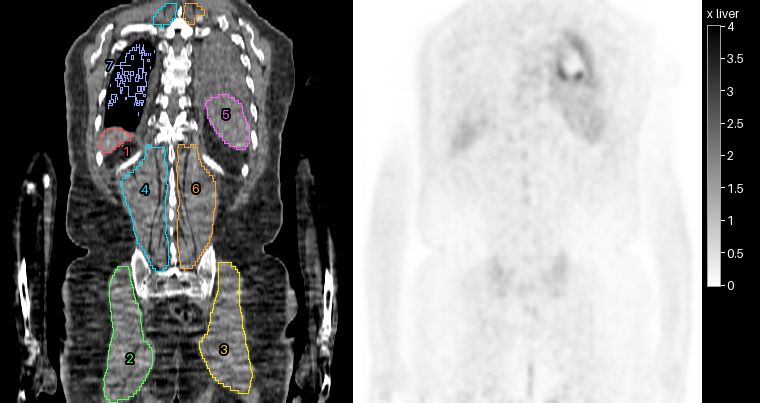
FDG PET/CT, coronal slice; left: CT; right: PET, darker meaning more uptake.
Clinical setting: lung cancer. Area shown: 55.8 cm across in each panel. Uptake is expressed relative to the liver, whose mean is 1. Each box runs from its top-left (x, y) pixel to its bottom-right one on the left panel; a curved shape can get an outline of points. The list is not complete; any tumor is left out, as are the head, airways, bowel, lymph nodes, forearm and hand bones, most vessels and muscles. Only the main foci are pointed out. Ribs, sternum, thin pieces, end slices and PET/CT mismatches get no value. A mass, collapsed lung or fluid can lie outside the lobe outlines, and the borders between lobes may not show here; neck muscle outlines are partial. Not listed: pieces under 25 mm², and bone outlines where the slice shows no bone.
The plane lies in the back part of the trunk.
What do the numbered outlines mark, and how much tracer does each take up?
1: liver, mean uptake on this slice 1.1 times the whole liver's mean
2: right gluteus maximus, mean uptake 0.4 times the liver's
3: left gluteus maximus, mean uptake 0.3 times the liver's
4: right deep back muscles, mean uptake 0.4 times the liver's
5: spleen, mean uptake 0.8 times the liver's
6: left deep back muscles, mean uptake 0.3 times the liver's
7: right lower lobe
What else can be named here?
Left ilium: (197, 247) to (215, 296); mean uptake 0.8 times the liver's
Right ilium: (131, 250) to (149, 296); mean uptake 0.7 times the liver's
Sacrum: (143, 259) to (205, 299); mean uptake 0.7 times the liver's
Right humerus: (44, 178) to (48, 186)
Left scapula: outline (240, 19) (241, 22) (246, 22) (252, 31) (253, 46) (256, 47) (257, 50) (261, 50) (263, 58) (258, 58) (252, 49) (250, 31) (240, 24)
Right scapula: outline (108, 25) (111, 25) (110, 30) (107, 30) (104, 34) (104, 40) (102, 41) (99, 55) (97, 56) (97, 58) (94, 59) (92, 65) (91, 59) (93, 53) (96, 53) (97, 50) (100, 49) (102, 34) (103, 31) (106, 30)
Vertebrae (parts of 14 levels): (177, 6) to (181, 18) and (196, 16) to (201, 21) and (168, 19) to (188, 30) and (158, 28) to (173, 36) and (181, 28) to (191, 36) and (167, 47) to (187, 65) and (166, 62) to (187, 80) and (164, 81) to (184, 93) and (163, 97) to (167, 108) and (179, 97) to (183, 108) and (155, 112) to (188, 140) and (155, 134) to (159, 143) and (183, 137) to (186, 143) and (169, 144) to (173, 161) and (169, 169) to (173, 183) and (169, 184) to (175, 205) and (169, 209) to (172, 218) and (170, 228) to (171, 233) and (170, 244) to (175, 252); mean uptake 0.8 times the liver's
Right ribs: (121, 25) to (155, 33) and (111, 41) to (124, 52) and (160, 41) to (167, 52) and (105, 62) to (113, 77) and (161, 78) to (163, 83) and (99, 91) to (105, 105) and (156, 94) to (162, 105) and (95, 116) to (99, 130) and (149, 116) to (154, 124) and (97, 153) to (101, 165) and outline (135, 153) (138, 153) (135, 161) (131, 161) (130, 165) (126, 165) (125, 168) (121, 168) (120, 171) (117, 171) (117, 169) (119, 169) (122, 165) (122, 162) (127, 162) (128, 159) (131, 158) (131, 156) (135, 155)
Left ribs: (218, 16) to (227, 27) and (194, 28) to (207, 36) and (232, 34) to (244, 49) and (187, 44) to (191, 55) and (241, 56) to (249, 68) and (246, 78) to (253, 93) and (185, 97) to (190, 105) and (251, 106) to (256, 121) and (190, 122) to (196, 130) and (251, 131) to (256, 149) and (204, 156) to (221, 171) and (243, 166) to (248, 177)
There is a focus of increased uptake in the chest, left of the midline (peak uptake 2.5 times the liver's mean), at (219, 72) to (230, 80). Focal uptake in the chest, left of the midline, at (203, 59) to (215, 80): peak uptake 2.3 times the liver's mean. Focal uptake in the chest, left of the midline, at (218, 37) to (231, 55): peak uptake 1.7 times the liver's mean. Focal uptake in the chest, left of the midline, at (233, 59) to (238, 74): peak uptake 1.4 times the liver's mean.